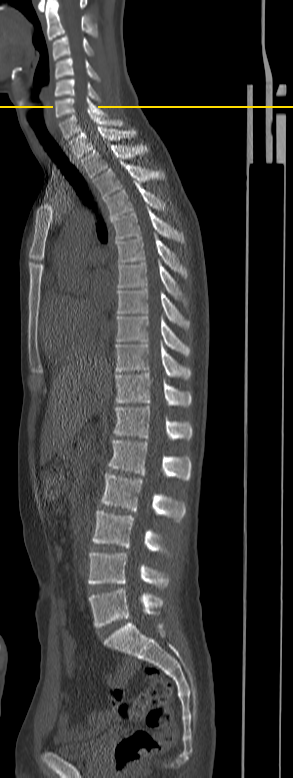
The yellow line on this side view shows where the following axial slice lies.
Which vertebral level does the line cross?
The slice is at C6.
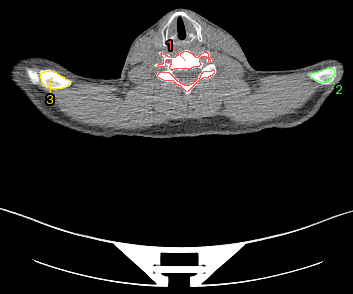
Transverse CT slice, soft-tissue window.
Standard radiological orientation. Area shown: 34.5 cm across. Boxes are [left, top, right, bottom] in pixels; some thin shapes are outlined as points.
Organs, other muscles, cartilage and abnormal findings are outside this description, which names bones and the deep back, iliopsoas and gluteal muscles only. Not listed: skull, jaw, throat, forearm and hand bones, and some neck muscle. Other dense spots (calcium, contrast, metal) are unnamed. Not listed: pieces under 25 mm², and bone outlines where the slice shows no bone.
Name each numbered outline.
1: C6 vertebra
2: left clavicle
3: right clavicle
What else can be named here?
Right scapula: [28, 72, 39, 82]
Right deep back muscles (part): [163, 100, 173, 108]